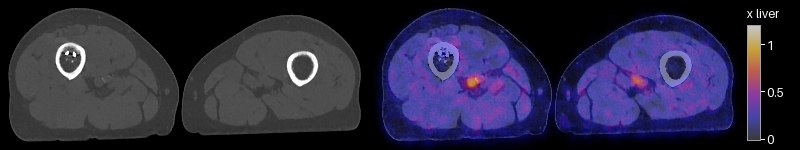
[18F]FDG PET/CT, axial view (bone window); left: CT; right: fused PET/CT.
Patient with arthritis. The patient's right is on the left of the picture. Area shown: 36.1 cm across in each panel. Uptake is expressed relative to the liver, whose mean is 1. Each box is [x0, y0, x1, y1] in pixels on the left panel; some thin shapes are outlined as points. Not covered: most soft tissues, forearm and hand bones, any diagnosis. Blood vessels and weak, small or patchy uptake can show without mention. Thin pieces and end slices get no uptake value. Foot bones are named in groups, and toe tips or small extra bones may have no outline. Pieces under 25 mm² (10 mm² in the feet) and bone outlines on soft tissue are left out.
Thighs.
Anatomy and uptake:
- Left femur: [286, 50, 319, 86]; mean uptake 0.1 times the liver's
- Right femur: [54, 41, 86, 80]; mean uptake 0.2 times the liver's